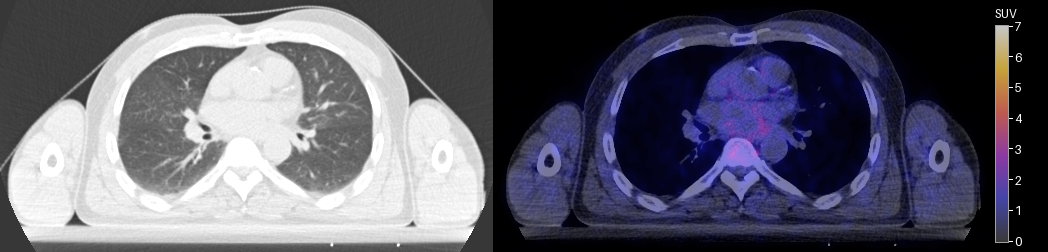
18F-FDG PET/CT, transverse slice (lung window); left: CT; right: fused PET/CT.
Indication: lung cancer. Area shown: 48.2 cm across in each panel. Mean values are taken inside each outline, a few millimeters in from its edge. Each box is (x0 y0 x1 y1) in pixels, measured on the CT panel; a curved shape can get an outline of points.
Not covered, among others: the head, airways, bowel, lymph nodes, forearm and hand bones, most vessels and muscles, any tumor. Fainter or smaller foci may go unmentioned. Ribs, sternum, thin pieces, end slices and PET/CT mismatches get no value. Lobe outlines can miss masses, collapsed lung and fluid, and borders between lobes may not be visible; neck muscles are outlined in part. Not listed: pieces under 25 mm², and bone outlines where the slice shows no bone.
Chest.
Anatomy and uptake:
Left lower lobe: (276 124 371 193); SUVmean 0.4
Right lower lobe: (118 127 225 195); SUVmean 0.4
Right middle lobe: (123 85 206 132); SUVmean 0.4
Left upper lobe: (266 42 372 129); SUVmean 0.4
Right upper lobe: (123 47 245 107) and (119 111 134 132); SUVmean 0.3
Left atrium: (218 101 275 132); SUVmean 1.5
Right atrium: (212 67 232 90)
Aorta: (232 70 268 98) and (264 136 291 161); SUVmean 1.1
Junction of the right ventricular outflow tract and the main pulmonary artery: (263 57 289 86)
Left deep back muscles: (249 188 292 213); SUVmean 0.7
Right deep back muscles: (193 187 237 213); SUVmean 0.5
Left humerus: (432 140 452 172); SUVmean 0.5
Right humerus: (40 143 63 176); SUVmean 0.6
Sternum: (233 32 261 44)
Vertebrae (parts of two levels): (224 139 262 166) and (224 171 235 178) and (247 171 260 180) and (224 177 257 198); SUVmean 1.7
Right ribs: (156 41 186 56) and (113 82 129 115) and (107 134 117 163) and outline 222,160 225,169 210,187 184,200 182,197 190,188 and (118 171 135 195) and (143 196 171 210)
Left ribs: (310 36 343 55) and (366 82 379 116) and (372 134 382 163) and outline 264,161 279,175 298,187 299,195 277,185 264,174 260,168 and (353 171 371 195) and (316 194 342 207)